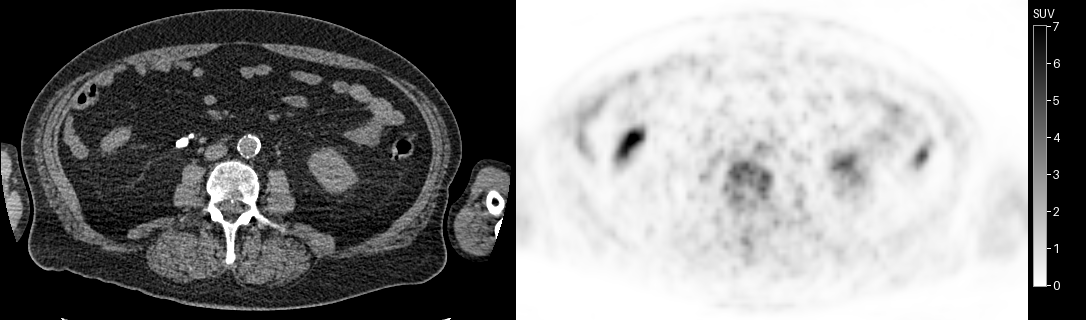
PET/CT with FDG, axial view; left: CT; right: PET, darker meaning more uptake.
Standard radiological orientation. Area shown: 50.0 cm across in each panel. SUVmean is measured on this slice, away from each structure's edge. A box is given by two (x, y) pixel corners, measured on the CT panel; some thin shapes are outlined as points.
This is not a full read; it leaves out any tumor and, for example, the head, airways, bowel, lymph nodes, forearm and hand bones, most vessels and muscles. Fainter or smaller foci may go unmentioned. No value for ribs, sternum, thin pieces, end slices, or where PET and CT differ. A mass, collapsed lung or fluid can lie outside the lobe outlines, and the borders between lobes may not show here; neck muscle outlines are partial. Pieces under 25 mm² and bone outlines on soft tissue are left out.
The slice passes through the abdomen.
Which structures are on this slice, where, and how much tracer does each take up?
The left kidney is at (308, 148)-(356, 191), mean SUV 2.8. The aorta is at (237, 134)-(260, 157), mean SUV 2.0. IVC (204, 143)-(227, 159): mean SUV 1.5. The left paraspinal muscles are at (240, 229)-(305, 282), mean SUV 0.8. Right paraspinal muscles (151, 225)-(223, 277): mean SUV 0.8. Left psoas muscle, (268, 171)-(293, 214), mean SUV 1.3. Right psoas muscle (175, 165)-(202, 205): mean SUV 1.2. Vertebra, outline (228, 161) (248, 166) (256, 174) (259, 187) (254, 208) (277, 226) (264, 224) (252, 214) (247, 224) (238, 225) (234, 231) (234, 257) (228, 264) (226, 234) (223, 225) (212, 220) (209, 211) (212, 197) (206, 188) (212, 171), mean SUV 3.2.
Increased uptake in or close to the left kidney lies at (322, 159)-(334, 167); SUV up to 4.8 here.
There is increased uptake outside the named organs at (102, 130)-(127, 157) and (402, 152)-(409, 160) (brightest of these: peak above the display maximum of SUV 7).